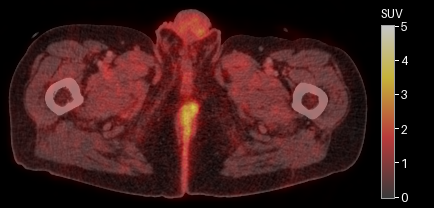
FDG PET/CT, axial view; fused image.
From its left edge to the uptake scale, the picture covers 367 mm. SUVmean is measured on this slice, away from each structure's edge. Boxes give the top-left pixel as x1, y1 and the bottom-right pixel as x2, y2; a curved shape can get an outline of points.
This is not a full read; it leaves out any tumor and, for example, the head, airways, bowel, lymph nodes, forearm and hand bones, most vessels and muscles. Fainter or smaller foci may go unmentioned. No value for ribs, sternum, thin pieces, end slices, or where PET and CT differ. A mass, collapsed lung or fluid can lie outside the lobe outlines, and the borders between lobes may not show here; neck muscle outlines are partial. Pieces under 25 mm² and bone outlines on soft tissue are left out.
Level of the upper thighs, below the pelvic bones.
On this slice:
Left gluteus maximus: x1=226 y1=131 x2=324 y2=175; mean SUV 0.7
Right gluteus maximus: x1=40 y1=127 x2=147 y2=174; mean SUV 0.7
Left femur: x1=292 y1=82 x2=327 y2=118; mean SUV 0.8
Right femur: x1=45 y1=78 x2=83 y2=114; mean SUV 0.8